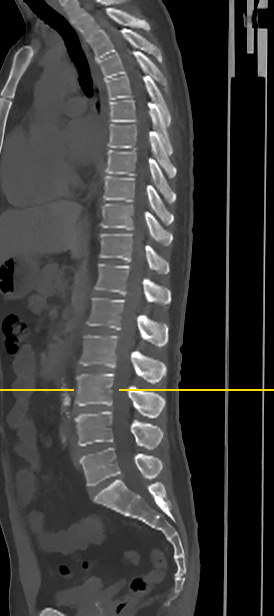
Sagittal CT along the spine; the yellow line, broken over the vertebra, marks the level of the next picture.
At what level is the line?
Level: L3.
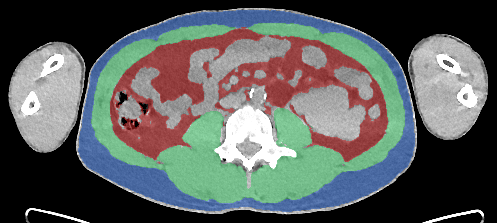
Transverse CT slice, soft-tissue window, with three tissues tinted.
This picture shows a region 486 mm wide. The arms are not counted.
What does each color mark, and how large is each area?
Blue: subcutaneous fat, 111 cm²
Green: skeletal muscle, 166 cm²
Red: visceral fat, 123 cm²